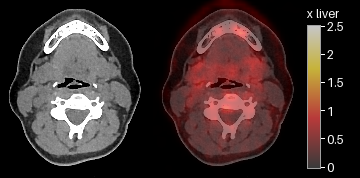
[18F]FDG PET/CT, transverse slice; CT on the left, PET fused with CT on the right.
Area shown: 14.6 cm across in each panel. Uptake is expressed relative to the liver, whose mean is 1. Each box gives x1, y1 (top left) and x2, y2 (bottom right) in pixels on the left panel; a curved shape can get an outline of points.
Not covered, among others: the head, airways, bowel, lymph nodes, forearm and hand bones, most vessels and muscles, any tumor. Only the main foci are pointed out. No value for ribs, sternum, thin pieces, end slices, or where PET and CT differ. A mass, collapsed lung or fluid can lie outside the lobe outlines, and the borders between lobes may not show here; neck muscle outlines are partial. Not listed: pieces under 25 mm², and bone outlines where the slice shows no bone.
Level of the middle cervical spine.
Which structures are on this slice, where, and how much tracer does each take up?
Structures:
- Cervical vertebra: outline 75,94 83,95 90,102 98,98 104,103 100,108 101,116 90,119 80,133 79,128 89,116 90,109 66,107 67,100 and x1=52 y1=98 x2=58 y2=104 and x1=50 y1=111 x2=75 y2=139; mean uptake 0.7 times the liver's